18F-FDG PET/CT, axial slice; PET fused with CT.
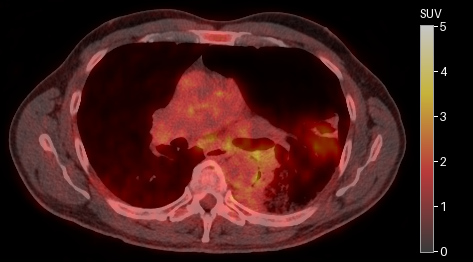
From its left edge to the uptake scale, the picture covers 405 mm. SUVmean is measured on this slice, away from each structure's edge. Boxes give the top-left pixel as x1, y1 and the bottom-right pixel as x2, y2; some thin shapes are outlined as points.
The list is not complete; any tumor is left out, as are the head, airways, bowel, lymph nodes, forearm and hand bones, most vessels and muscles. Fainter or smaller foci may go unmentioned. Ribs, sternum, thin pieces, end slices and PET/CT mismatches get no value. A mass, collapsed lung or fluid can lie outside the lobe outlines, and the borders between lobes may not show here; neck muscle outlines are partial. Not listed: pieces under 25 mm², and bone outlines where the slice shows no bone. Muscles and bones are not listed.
Chest.
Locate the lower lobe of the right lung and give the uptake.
At x1=100 y1=145 x2=202 y2=207; mean SUV 0.9.
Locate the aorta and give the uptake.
At x1=177 y1=74 x2=208 y2=107 and x1=225 y1=154 x2=256 y2=187; mean SUV 1.7.
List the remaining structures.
Pulmonary artery: x1=156 y1=77 x2=242 y2=141; mean SUV 1.7
Upper lobe of the right lung: x1=77 y1=43 x2=204 y2=176; mean SUV 0.4
Upper lobe of the left lung: x1=203 y1=47 x2=348 y2=139; mean SUV 0.2